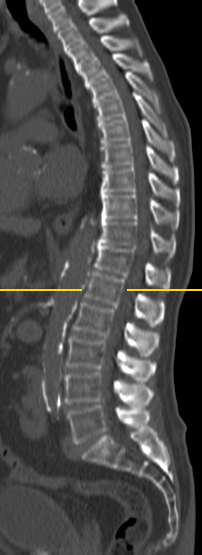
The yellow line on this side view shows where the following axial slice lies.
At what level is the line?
The slice is at L1.
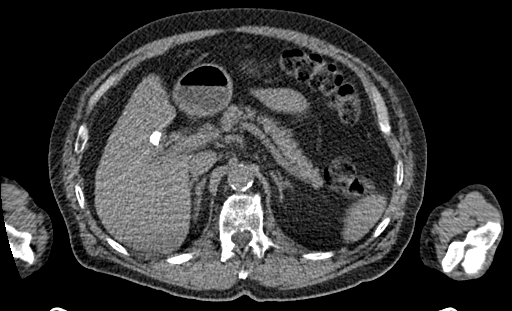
Transverse CT slice, soft-tissue window.
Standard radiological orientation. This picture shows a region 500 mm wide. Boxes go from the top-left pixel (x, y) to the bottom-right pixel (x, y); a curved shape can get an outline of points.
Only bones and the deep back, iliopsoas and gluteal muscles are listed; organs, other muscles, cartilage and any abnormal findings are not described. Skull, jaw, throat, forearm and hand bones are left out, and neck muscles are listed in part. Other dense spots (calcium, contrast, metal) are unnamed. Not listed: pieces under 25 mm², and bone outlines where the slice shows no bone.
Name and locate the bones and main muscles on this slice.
| Structure | Location |
|---|---|
| part of T12 | (223, 252) to (234, 258) and (238, 272) to (247, 278) |
| L1 vertebra | (218, 195) to (273, 260) |
| left 9th rib | (383, 125) to (390, 132) |
| left 10th rib | (397, 162) to (402, 184) |
| left 11th rib | (374, 219) to (388, 235) |
| left 12th rib | (303, 253) to (330, 258) |
| right 9th rib | (75, 125) to (86, 152) |
| right 10th rib | (75, 185) to (83, 208) |
| right 11th rib | (107, 239) to (126, 254) |
| right 12th rib | (169, 254) to (193, 263) |
| left humerus | outline (489, 222) (499, 226) (491, 245) (486, 249) (467, 245) (460, 260) (445, 270) (443, 260) (450, 245) |
| right humerus | (6, 225) to (33, 263) |
| left deep back muscles | (252, 252) to (322, 285) |
| right deep back muscles | (163, 255) to (236, 286) |